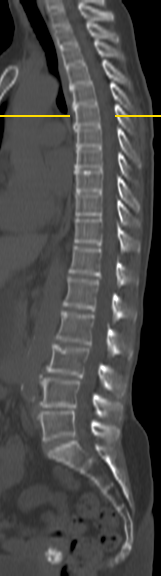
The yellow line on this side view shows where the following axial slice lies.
Level: T6.
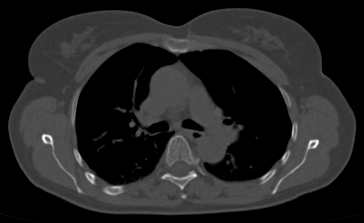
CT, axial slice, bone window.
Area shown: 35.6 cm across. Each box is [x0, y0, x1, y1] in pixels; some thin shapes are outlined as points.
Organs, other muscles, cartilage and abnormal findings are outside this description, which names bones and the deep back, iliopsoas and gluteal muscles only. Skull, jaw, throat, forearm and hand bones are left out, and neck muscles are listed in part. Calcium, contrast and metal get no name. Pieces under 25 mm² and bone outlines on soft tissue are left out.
[{"structure": "T6 vertebra", "location": "[166, 135, 193, 166] and [160, 173, 196, 187]"}, {"structure": "left 3rd rib", "location": "[279, 87, 290, 106]"}, {"structure": "left 4th rib", "location": "[291, 124, 296, 140]"}, {"structure": "left 5th rib", "location": "[282, 151, 289, 164]"}, {"structure": "left 6th rib", "location": "[260, 170, 275, 183]"}, {"structure": "right 3rd rib", "location": "[71, 91, 78, 126]"}, {"structure": "right 4th rib", "location": "[74, 150, 82, 166]"}, {"structure": "right 5th rib", "location": "[85, 173, 95, 184]"}, {"structure": "right 6th rib", "location": "[103, 185, 124, 194]"}, {"structure": "sternum", "location": "[165, 38, 192, 52]"}, {"structure": "left scapula", "location": "[272, 139, 318, 193]"}, {"structure": "right scapula", "location": "[41, 134, 82, 192]"}, {"structure": "left deep back muscles", "location": "[188, 179, 216, 198]"}, {"structure": "right deep back muscles", "location": "[146, 182, 178, 198]"}]